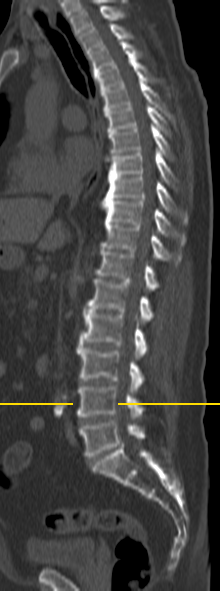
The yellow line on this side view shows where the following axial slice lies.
Level: L4.
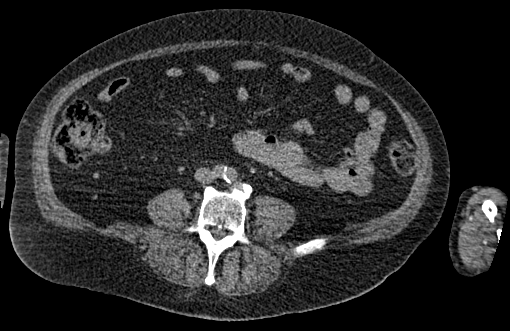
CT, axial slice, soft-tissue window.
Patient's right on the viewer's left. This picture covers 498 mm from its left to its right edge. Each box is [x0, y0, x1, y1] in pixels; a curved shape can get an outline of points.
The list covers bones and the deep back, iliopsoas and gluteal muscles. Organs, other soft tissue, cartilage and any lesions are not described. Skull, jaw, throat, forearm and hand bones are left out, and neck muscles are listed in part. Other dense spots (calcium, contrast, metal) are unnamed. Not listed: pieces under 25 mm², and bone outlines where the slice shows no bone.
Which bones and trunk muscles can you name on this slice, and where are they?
[{"structure": "L4 vertebra", "location": "[189, 187, 248, 284]"}, {"structure": "left ilium", "location": "[293, 237, 328, 255]"}, {"structure": "left deep back muscles", "location": "[219, 250, 281, 293]"}, {"structure": "right deep back muscles", "location": "[147, 239, 206, 284]"}, {"structure": "left psoas", "location": "[255, 196, 292, 238]"}, {"structure": "right psoas", "location": "[150, 190, 189, 226]"}]